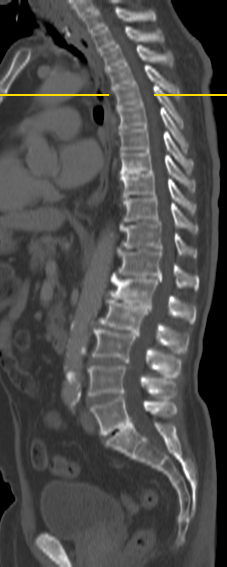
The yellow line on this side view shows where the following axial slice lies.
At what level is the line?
The line runs through the body of T5.
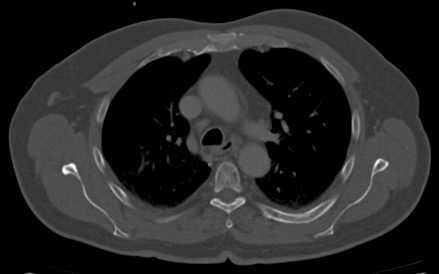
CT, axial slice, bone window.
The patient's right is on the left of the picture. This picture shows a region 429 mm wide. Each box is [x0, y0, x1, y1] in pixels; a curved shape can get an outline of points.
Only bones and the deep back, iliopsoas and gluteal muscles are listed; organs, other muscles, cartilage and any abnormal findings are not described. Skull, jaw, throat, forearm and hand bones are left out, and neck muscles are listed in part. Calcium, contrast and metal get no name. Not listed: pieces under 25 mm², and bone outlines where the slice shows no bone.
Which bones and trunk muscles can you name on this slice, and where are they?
Part of T4: [226, 218, 231, 226]. T5 vertebra: [215, 161, 240, 192] and [210, 198, 245, 212]. The left 2nd rib is at [272, 41, 286, 46]. Left 3rd rib: [321, 58, 343, 85]. Left 4th rib: [352, 112, 359, 140]. Left 5th rib: [341, 156, 354, 182]. The left 6th rib is at outline 330,198 336,198 331,206 309,222 276,220 266,216 258,206 259,203 284,213 303,213. Right 2nd rib: [138, 49, 171, 68]. Right 3rd rib: [96, 98, 108, 123]. Right 4th rib: [93, 147, 105, 172]. The right 5th rib is at [109, 183, 132, 206]. The sternum is at [201, 33, 238, 52]. The left scapula is at outline 378,158 386,160 388,164 373,176 371,186 364,197 349,206 338,217 332,233 318,235 331,225 339,213 364,193 370,182 373,164. Right scapula at outline 71,162 76,166 88,197 106,212 126,236 114,234 112,222 88,201 80,181 72,174 62,172 62,167. Left deep back muscles: [233, 207, 266, 232]. The right deep back muscles are at [186, 209, 223, 232].